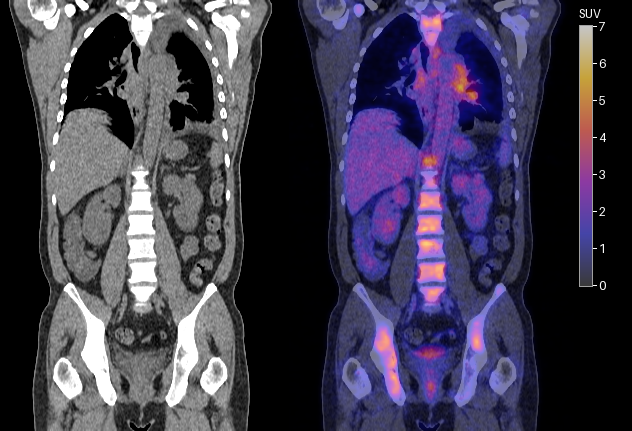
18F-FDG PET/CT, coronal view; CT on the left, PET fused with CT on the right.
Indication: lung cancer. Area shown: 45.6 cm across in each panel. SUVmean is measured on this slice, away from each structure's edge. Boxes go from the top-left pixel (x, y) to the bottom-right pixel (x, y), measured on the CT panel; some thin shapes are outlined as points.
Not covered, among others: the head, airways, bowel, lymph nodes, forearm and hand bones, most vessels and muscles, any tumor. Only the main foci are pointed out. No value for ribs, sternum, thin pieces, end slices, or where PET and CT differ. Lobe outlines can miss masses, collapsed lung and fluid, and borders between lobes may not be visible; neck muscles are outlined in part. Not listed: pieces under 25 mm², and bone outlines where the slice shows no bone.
The plane lies in the middle of the trunk.
[{"structure": "left adrenal gland", "location": "(160, 165) to (167, 173)"}, {"structure": "right adrenal gland", "location": "(114, 167) to (123, 177)"}, {"structure": "left kidney", "location": "(162, 174) to (202, 229)", "uptake": "SUVmean 2.1"}, {"structure": "right kidney", "location": "(83, 184) to (119, 244)", "uptake": "SUVmean 2.3"}, {"structure": "liver", "location": "(54, 109) to (127, 215)", "uptake": "SUVmean 2.2"}, {"structure": "left lower lobe", "location": "(182, 79) to (203, 110)"}, {"structure": "right lower lobe", "location": "outline (115, 71) (119, 72) (112, 74) (109, 80) (103, 82) (103, 85) (110, 90) (115, 90) (115, 95) (126, 103) (131, 126) (133, 127) (131, 145) (128, 145) (113, 134) (114, 131) (110, 127) (115, 126) (116, 120) (108, 111) (101, 108) (74, 108) (63, 115) (67, 98) (67, 84) (101, 81)", "uptake": "SUVmean 0.7"}, {"structure": "right middle lobe", "location": "(68, 75) to (103, 83)"}, {"structure": "left upper lobe", "location": "(173, 54) to (202, 78)"}, {"structure": "right upper lobe", "location": "(69, 15) to (131, 76)", "uptake": "SUVmean 0.6"}, {"structure": "pancreas", "location": "(186, 174) to (194, 179)"}, {"structure": "spleen", "location": "(207, 142) to (222, 168)", "uptake": "SUVmean 1.6"}, {"structure": "stomach", "location": "(163, 141) to (187, 158)", "uptake": "SUVmean 1.8"}, {"structure": "left atrium", "location": "(127, 88) to (138, 98)"}, {"structure": "aorta", "location": "(142, 56) to (166, 164)", "uptake": "SUVmean 2.1"}, {"structure": "left iliac vein", "location": "(151, 292) to (163, 304)"}, {"structure": "right iliac vein", "location": "(121, 294) to (126, 304)"}, {"structure": "inferior vena cava", "location": "(121, 156) to (126, 166)"}, {"structure": "portal and splenic vein", "location": "(182, 165) to (199, 170)"}, {"structure": "left gluteus medius", "location": "(204, 292) to (232, 355)", "uptake": "SUVmean 0.5"}, {"structure": "right gluteus medius", "location": "(47, 292) to (73, 364)", "uptake": "SUVmean 0.5"}, {"structure": "left gluteus minimus", "location": "(196, 309) to (208, 355)", "uptake": "SUVmean 0.6"}, {"structure": "right gluteus minimus", "location": "(65, 305) to (86, 357)", "uptake": "SUVmean 0.6"}, {"structure": "left iliopsoas", "location": "outline (157, 212) (159, 212) (164, 221) (164, 226) (178, 262) (178, 276) (183, 285) (185, 297) (187, 298) (194, 292) (202, 290) (199, 301) (178, 321) (174, 318) (171, 307) (159, 284) (154, 224) (154, 217)", "uptake": "SUVmean 0.5"}, {"structure": "right iliopsoas", "location": "outline (120, 217) (124, 219) (127, 245) (125, 274) (119, 297) (112, 305) (104, 321) (95, 316) (88, 308) (78, 289) (86, 290) (98, 298) (104, 297) (101, 274) (107, 249)", "uptake": "SUVmean 0.5"}, {"structure": "left ilium, acetabulum and ischium", "location": "outline (209, 283) (213, 283) (216, 289) (199, 307) (193, 320) (192, 338) (197, 359) (189, 371) (185, 393) (178, 402) (173, 406) (169, 406) (165, 397) (173, 379) (174, 360) (176, 347) (178, 346) (178, 324) (200, 301)", "uptake": "SUVmean 1.8"}, {"structure": "right ilium, acetabulum and ischium", "location": "outline (67, 283) (72, 283) (83, 303) (102, 322) (102, 344) (107, 362) (108, 378) (114, 390) (113, 404) (105, 402) (99, 394) (95, 375) (88, 368) (81, 355) (85, 346) (85, 337) (87, 336) (87, 320) (79, 305) (63, 289)", "uptake": "SUVmean 2.7"}, {"structure": "left clavicle", "location": "(205, 0) to (231, 10)", "uptake": "SUVmean 0.4"}, {"structure": "right clavicle", "location": "(76, 0) to (87, 10)"}, {"structure": "left femur", "location": "(200, 358) to (226, 394)", "uptake": "SUVmean 0.7"}, {"structure": "right femur", "location": "(53, 358) to (81, 398)", "uptake": "SUVmean 0.9"}, {"structure": "left humerus", "location": "(240, 7) to (249, 18)"}, {"structure": "right humerus", "location": "(27, 0) to (56, 20)", "uptake": "SUVmean 0.5"}, {"structure": "left scapula", "location": "(212, 9) to (239, 66) and (233, 0) to (248, 6)", "uptake": "SUVmean 0.9"}, {"structure": "right scapula", "location": "(43, 9) to (59, 29) and (64, 4) to (74, 16)", "uptake": "SUVmean 1.5"}, {"structure": "vertebrae (parts of 9 levels)", "location": "(117, 0) to (137, 10) and (162, 0) to (165, 3) and (145, 2) to (156, 8) and (131, 15) to (151, 31) and (133, 32) to (149, 44) and (132, 172) to (147, 186) and (129, 191) to (151, 209) and (127, 216) to (154, 233) and (128, 240) to (155, 258) and (129, 262) to (156, 282) and (131, 287) to (154, 299)", "uptake": "SUVmean 3.8"}, {"structure": "right ribs", "location": "(121, 13) to (128, 18) and (84, 28) to (92, 36) and (71, 49) to (75, 55) and (64, 64) to (69, 72) and (61, 79) to (66, 87) and (60, 94) to (65, 104) and (57, 112) to (62, 121) and (53, 133) to (56, 143) and (50, 159) to (54, 170) and (52, 195) to (55, 203)"}, {"structure": "left ribs", "location": "(154, 11) to (161, 18) and (187, 19) to (196, 29) and (205, 41) to (211, 50) and (212, 58) to (216, 66) and (217, 75) to (221, 83) and (218, 92) to (223, 102) and (220, 109) to (225, 117) and (223, 129) to (225, 140) and (225, 154) to (228, 166) and (226, 191) to (228, 198)"}]
Increased uptake in the chest, left of the midline, next to the left lower lobe and the aorta covers (164, 64) to (188, 100) (peak SUV 5.6 in this picture). Focal uptake in the chest, right of the midline, at (129, 71) to (134, 80): peak SUV 4.1 in this picture. There is a focus of increased uptake in the chest, near the midline (peak SUV 3.7 in this picture), at (143, 47) to (151, 57). A focus of increased uptake lies in the chest, near the midline, next to the aorta, at (142, 71) to (145, 76); peak SUV 3.4 in this picture.
There is also increased uptake at (134, 157) to (145, 164) (peak SUV 5.1 in this picture).